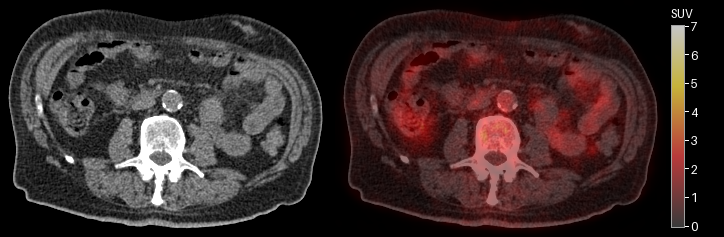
FDG PET/CT, transverse slice; left: CT; right: fused PET/CT.
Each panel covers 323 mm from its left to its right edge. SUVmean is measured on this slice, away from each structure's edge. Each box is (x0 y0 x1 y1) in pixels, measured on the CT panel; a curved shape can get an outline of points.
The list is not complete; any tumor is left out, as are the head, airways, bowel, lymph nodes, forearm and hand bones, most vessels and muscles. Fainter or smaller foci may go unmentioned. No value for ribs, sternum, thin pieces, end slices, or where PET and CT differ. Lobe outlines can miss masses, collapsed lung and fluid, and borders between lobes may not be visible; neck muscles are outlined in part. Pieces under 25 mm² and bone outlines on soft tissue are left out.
The slice passes through the abdomen.
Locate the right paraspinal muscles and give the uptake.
At (90 171 152 205); mean SUV 0.7.
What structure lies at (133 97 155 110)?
IVC.
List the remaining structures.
Aorta: (162 91 181 111); mean SUV 1.9
Right ribs: (36 97 41 113) and (65 155 72 162)
Vertebrae (parts of two levels): outline 160,115 179,124 184,138 181,156 202,175 188,168 176,175 168,169 159,185 161,201 154,203 157,179 154,169 151,166 141,173 135,165 116,165 139,155 142,123 and (143 171 152 179) and (165 172 175 180); mean SUV 2.3
Left paraspinal muscles: (165 175 232 210); mean SUV 0.8
Right psoas muscle: (110 118 132 159); mean SUV 0.7
Left psoas muscle: (190 126 215 165); mean SUV 0.7